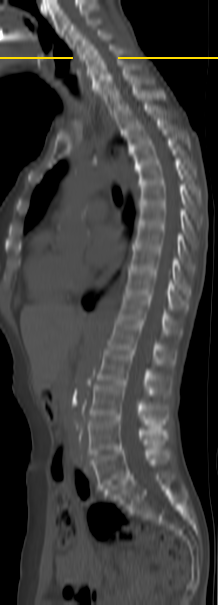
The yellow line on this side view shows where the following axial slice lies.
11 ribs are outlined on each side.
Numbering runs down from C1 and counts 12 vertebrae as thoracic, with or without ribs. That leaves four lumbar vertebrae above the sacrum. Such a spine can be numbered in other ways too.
The line runs through the body of C5.
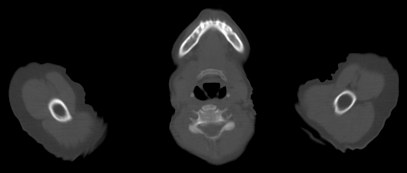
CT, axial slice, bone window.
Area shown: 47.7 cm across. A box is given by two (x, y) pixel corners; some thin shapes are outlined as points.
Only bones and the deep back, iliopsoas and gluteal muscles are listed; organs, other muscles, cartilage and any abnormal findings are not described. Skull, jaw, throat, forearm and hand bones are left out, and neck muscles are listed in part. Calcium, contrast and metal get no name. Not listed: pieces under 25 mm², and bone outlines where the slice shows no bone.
[{"structure": "part of C4", "location": "(202, 105)-(215, 110)"}, {"structure": "C5", "location": "(189, 109)-(231, 132) and (224, 125)-(233, 130)"}, {"structure": "part of C6", "location": "(221, 122)-(233, 131)"}, {"structure": "left humerus", "location": "(333, 90)-(356, 114)"}, {"structure": "right humerus", "location": "(47, 97)-(71, 122)"}, {"structure": "left paraspinal muscles (part)", "location": "(220, 137)-(231, 149)"}]